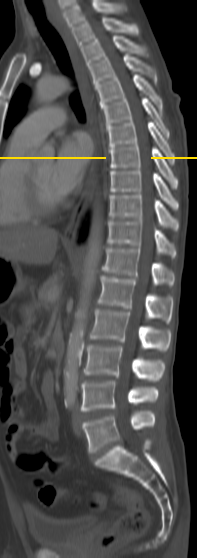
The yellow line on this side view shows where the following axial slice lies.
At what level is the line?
The line crosses the T8 vertebral body.
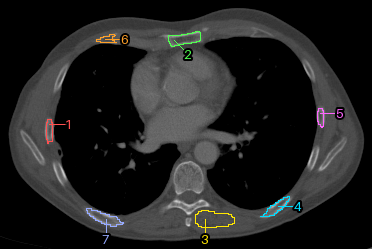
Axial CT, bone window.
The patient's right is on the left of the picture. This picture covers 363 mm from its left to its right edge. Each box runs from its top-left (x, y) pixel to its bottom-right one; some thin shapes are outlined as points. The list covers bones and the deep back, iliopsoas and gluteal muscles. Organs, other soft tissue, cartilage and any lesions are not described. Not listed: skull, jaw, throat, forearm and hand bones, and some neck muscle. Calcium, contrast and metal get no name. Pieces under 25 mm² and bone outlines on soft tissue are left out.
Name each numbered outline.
1: right 6th rib
2: sternum
3: left deep back muscles
4: left 8th rib
5: left 6th rib
6: right 4th rib
7: right 8th rib
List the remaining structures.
Part of T7: (186, 217) to (191, 226)
T8 vertebra: (173, 160) to (203, 195) and (160, 199) to (209, 213)
Left 4th rib: (252, 29) to (271, 36)
Left 5th rib: (303, 60) to (314, 81)
Left 7th rib: (307, 147) to (319, 170)
Right 5th rib: (53, 65) to (66, 92)
Right 7th rib: (53, 162) to (66, 186)
Left scapula: (317, 138) to (346, 171)
Right scapula: (20, 130) to (45, 164)
Right deep back muscles: (144, 210) to (183, 229)